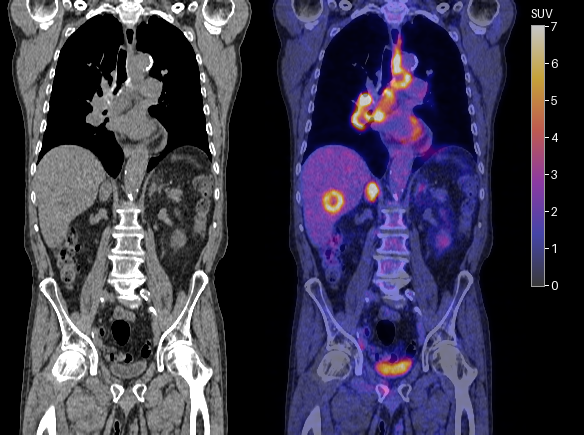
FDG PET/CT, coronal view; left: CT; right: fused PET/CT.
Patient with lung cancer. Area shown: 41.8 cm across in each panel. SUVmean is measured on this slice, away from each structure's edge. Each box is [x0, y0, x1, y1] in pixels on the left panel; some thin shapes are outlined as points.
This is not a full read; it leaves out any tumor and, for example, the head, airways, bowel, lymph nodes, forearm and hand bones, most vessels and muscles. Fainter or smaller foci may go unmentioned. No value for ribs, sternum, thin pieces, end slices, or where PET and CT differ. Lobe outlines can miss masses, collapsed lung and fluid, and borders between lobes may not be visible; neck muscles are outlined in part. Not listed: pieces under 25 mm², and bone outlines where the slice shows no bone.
The plane lies in the middle of the trunk.
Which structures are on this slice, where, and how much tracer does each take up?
Outlined structures:
- Left adrenal gland: [149, 182, 160, 196]
- Right adrenal gland: [99, 178, 111, 200]; overlapped by the focus
- Urinary bladder: [110, 360, 145, 378]; peak SUV 6.8 in this picture
- Left kidney: [170, 229, 186, 245] and [174, 208, 180, 218]
- Liver: [34, 144, 104, 246]; SUVmean 2.2
- Left lower lobe: outline 191,111 202,112 204,116 204,128 211,158 198,145 181,143 173,147 151,168 146,170 149,159 159,156 166,145 168,133 165,127 170,126 177,116; SUVmean 0.4
- Right lower lobe: [38, 116, 122, 175]; SUVmean 0.5
- Right middle lobe: [69, 111, 87, 119]
- Left upper lobe: [137, 17, 202, 126]; SUVmean 0.4
- Right upper lobe: [47, 15, 122, 117]; SUVmean 0.3
- Pancreas: [167, 187, 183, 201]; SUVmean 1.4
- Spleen: [171, 154, 176, 158]
- Left atrium: [113, 111, 150, 136]; SUVmean 2.1
- Aorta: [124, 144, 148, 194] and [132, 56, 150, 76]; SUVmean 1.9
- Left iliac artery: [149, 306, 159, 333] and [140, 289, 150, 303]
- Right iliac artery: [91, 326, 96, 336] and [101, 298, 103, 303]
- Left external iliac or femoral vein: [153, 334, 159, 344]
- Left iliac vein: [135, 298, 141, 303]
- Right external iliac vein: [93, 337, 101, 346]
- Right iliac vein: [102, 291, 109, 299]
- Pulmonary artery: [140, 81, 157, 96] and [99, 103, 111, 110]; SUVmean 1.9
- Left gluteus medius: [200, 287, 215, 353]; SUVmean 0.8
- Right gluteus medius: [30, 300, 46, 359]; SUVmean 0.8
- Left gluteus minimus: [191, 304, 207, 357]; SUVmean 0.8
- Right gluteus minimus: [45, 302, 58, 355]; SUVmean 0.9
- Left iliopsoas: outline 149,232 156,258 168,281 171,307 175,305 179,292 183,291 190,283 190,293 186,303 180,309 176,318 164,329 162,329 156,316 151,301 151,292 146,282 148,278 146,273 146,257 148,256 146,236; SUVmean 0.9
- Right iliopsoas: outline 104,232 107,236 107,246 103,286 101,287 98,305 90,322 89,331 82,333 65,312 60,303 59,294 71,311 80,310 83,285 90,273 90,268 95,260 and [59, 386, 67, 396]; SUVmean 0.9
- Left ilium and acetabulum: outline 196,270 202,270 207,280 190,311 188,326 190,348 177,348 165,355 162,358 162,370 158,370 157,349 160,339 163,332 181,314 187,303 191,293 193,274; SUVmean 0.8
- Left pubic bone: [132, 382, 145, 400]; SUVmean 0.8
- Right ilium and acetabulum: outline 45,277 53,277 56,285 56,295 64,312 73,325 82,334 89,337 97,356 95,374 90,374 90,362 87,359 84,361 79,355 64,353 62,350 62,332 57,311 40,288 40,283; SUVmean 0.8
- Right pubic bone: [110, 384, 122, 402]; SUVmean 2.4
- Left clavicle: [171, 2, 183, 12]; SUVmean 0.7
- Right clavicle: [74, 0, 85, 10]; SUVmean 0.7
- Left femur: [166, 345, 211, 434]; SUVmean 0.5
- Right femur: [51, 352, 85, 383] and [37, 405, 55, 434]; SUVmean 0.5
- Left humerus: [202, 0, 233, 25]; SUVmean 0.3
- Right humerus: [26, 0, 57, 21]; SUVmean 0.3
- Left scapula: [204, 21, 220, 35] and [188, 2, 196, 10]; SUVmean 0.9
- Right scapula: [39, 19, 52, 29] and [63, 0, 70, 6]
- Vertebrae (parts of six levels): [123, 0, 141, 6] and [116, 4, 141, 23] and [115, 208, 140, 228] and [112, 234, 143, 254] and [108, 255, 142, 276] and [108, 279, 144, 299]; SUVmean 1.7
- Right ribs: [87, 4, 115, 18] and [65, 28, 73, 35] and [54, 51, 58, 59] and [50, 69, 54, 78] and [46, 84, 51, 93] and [43, 101, 48, 111] and [40, 120, 45, 130] and [35, 141, 40, 153] and [31, 161, 34, 173] and [31, 191, 34, 201] and [34, 225, 37, 230]
- Left ribs: outline 143,9 147,9 148,11 162,11 166,15 170,15 172,21 165,20 156,12 146,12 145,14 143,12 and [184, 32, 192, 40] and [196, 54, 200, 63] and [199, 73, 204, 81] and [201, 88, 205, 96] and [203, 105, 208, 113] and [206, 124, 211, 134] and [209, 142, 214, 155] and [213, 161, 217, 171] and [215, 187, 218, 198]
An area of increased uptake lies in the chest, near the midline, next to the right lower lobe and the right upper lobe, covering [85, 37, 147, 130]; peak above SUV 7, the top of the scale. A focus of increased uptake lies over the right adrenal gland, at [101, 182, 113, 201]; peak above SUV 7, the top of the scale.
There is also increased uptake at [57, 189, 78, 213] (peak above SUV 7, the top of the scale).